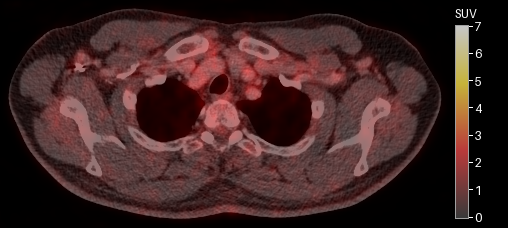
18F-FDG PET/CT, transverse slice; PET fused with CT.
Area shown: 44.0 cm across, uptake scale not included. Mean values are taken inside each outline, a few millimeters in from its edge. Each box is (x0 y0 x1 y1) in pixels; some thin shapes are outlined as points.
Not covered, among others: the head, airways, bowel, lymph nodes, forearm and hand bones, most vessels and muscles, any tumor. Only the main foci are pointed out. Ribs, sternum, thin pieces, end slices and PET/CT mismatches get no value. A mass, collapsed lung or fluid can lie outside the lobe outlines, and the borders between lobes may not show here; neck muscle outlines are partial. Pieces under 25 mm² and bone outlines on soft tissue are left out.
Lower neck and top of the chest.
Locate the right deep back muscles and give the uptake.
At (183 147 216 175); SUVmean 0.8.
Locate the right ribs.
At (146 76 165 86) and (123 91 136 109) and outline 129,127 157,142 182,139 184,144 178,149 157,151 140,143 131,134.
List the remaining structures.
Vertebrae (parts of two levels): (205 101 239 126) and (202 132 211 138) and (229 132 241 140) and (202 138 211 143) and (229 139 239 143) and (239 139 259 155) and (183 141 202 152); SUVmean 1.6
Left ribs: (280 76 301 89) and (311 101 322 117) and (248 135 313 155)
Left thyroid lobe: (228 49 245 77); SUVmean 1.2
Right upper lobe: (138 81 202 140); SUVmean 0.6
Left clavicle: (240 39 279 60); SUVmean 1.0
Right scapula: outline 69,95 83,104 93,130 120,141 120,146 113,141 93,144 100,174 87,170 90,153 78,126 59,110 60,102; SUVmean 0.9
Left deep back muscles: (228 148 259 177); SUVmean 0.8
Right clavicle: (164 36 207 61); SUVmean 1.2
Left scapula: outline 376,97 386,100 390,109 374,123 367,169 354,175 362,154 358,144 327,152 358,130 363,110; SUVmean 1.0
Left upper lobe: (240 79 310 144); SUVmean 0.6